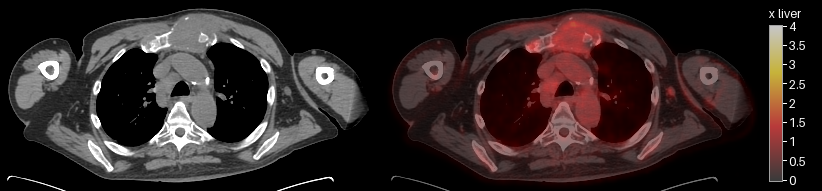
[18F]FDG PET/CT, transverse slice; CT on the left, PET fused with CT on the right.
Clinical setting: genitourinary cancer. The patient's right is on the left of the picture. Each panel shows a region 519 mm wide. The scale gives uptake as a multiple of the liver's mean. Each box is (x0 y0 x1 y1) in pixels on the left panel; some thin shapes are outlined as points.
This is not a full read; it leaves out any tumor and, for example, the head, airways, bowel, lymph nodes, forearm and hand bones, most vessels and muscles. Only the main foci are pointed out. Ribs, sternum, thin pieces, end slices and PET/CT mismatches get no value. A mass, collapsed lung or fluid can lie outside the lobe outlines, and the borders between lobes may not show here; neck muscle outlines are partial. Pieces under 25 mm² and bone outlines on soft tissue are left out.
Thoracic level.
Left lower lobe, (208 119 253 141), mean uptake 0.4 times the liver's. Right lower lobe: outline 161,124 159,130 142,143 128,145 118,141 124,141 125,139 150,132. The left upper lobe is at (208 44 266 127), mean uptake 0.4 times the liver's. Right upper lobe, (97 51 165 140), mean uptake 0.4 times the liver's. Aorta, (190 92 216 126) and (173 54 206 86), mean uptake 0.9 times the liver's. Left deep back muscles, (183 144 208 157), mean uptake 0.4 times the liver's. Right deep back muscles (151 143 176 159): mean uptake 0.4 times the liver's. Left humerus (316 66 333 84): mean uptake 0.3 times the liver's. Right humerus, (39 60 58 79), mean uptake 0.3 times the liver's. The left scapula is at outline 276,133 277,138 272,146 258,158 255,158 254,155 264,142, mean uptake 0.6 times the liver's. Right scapula, outline 89,141 98,146 112,167 111,170 108,170 94,156 88,146, mean uptake 0.5 times the liver's. Sternum at (156 32 170 48). Vertebrae (parts of two levels), (167 102 189 123) and (156 125 203 148), mean uptake 0.5 times the liver's. Right ribs: (142 46 146 52) and (112 50 124 62) and (94 81 100 95) and (91 115 100 129) and (150 123 167 143) and (105 142 133 155). The left ribs are at (231 39 243 49) and (260 59 269 72) and (267 87 274 105) and (191 123 212 139) and outline 264,123 266,124 263,131 253,142 239,148 233,148 239,146 259,125.
Focal uptake in the chest, near the midline, at (179 22 197 30): peak uptake 1.7 times the liver's mean. Focal uptake in the chest, near the midline, next to the sternum, at (171 36 175 42): peak uptake 1.5 times the liver's mean.